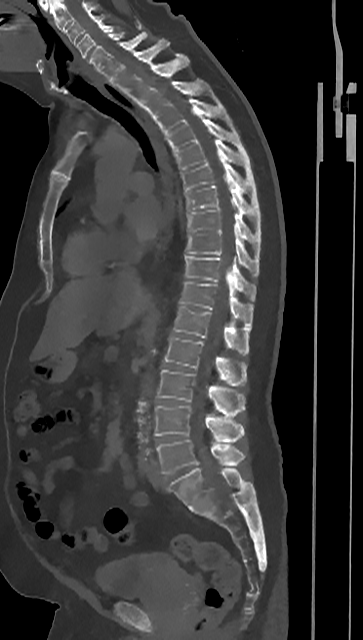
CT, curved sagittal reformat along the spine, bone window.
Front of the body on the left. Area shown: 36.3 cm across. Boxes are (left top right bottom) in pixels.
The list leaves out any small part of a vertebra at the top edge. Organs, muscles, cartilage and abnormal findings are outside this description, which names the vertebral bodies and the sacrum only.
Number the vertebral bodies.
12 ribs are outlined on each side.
Levels are numbered from the top of the neck down, with 7 cervical, then 12 thoracic (whether or not they carry ribs), then lumbar. Counted this way, this spine has four lumbar vertebrae, the last being L4. Other ways of numbering can give other names.
The vertebral bodies shown are:
- C2: (50 0 73 29) (cut by the top edge)
- C3: (66 22 81 37)
- C4: (78 34 93 51)
- C5: (91 47 105 64)
- C6: (100 54 118 76)
- C7: (112 66 132 89)
- T1: (131 80 147 101)
- T2: (144 90 165 113)
- T3: (157 106 181 130)
- T4: (168 124 194 147)
- T5: (176 143 205 166)
- T6: (182 164 213 187)
- T7: (186 186 217 208)
- T8: (189 209 221 227)
- T9: (187 232 221 251)
- T10: (186 256 219 279)
- T11: (182 282 216 305)
- T12: (175 306 209 334)
- L1: (167 336 201 365)
- L2: (159 370 194 399)
- L3: (156 406 189 433)
- L4: (158 440 194 473)
- Sacrum and coccyx: (167 468 266 629)